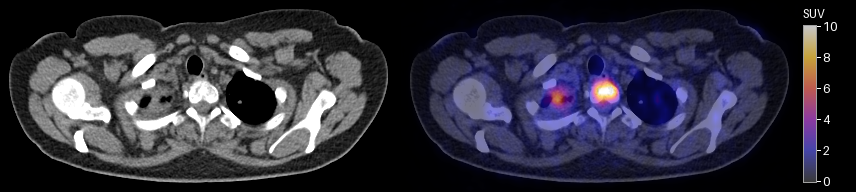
FDG PET/CT, axial view; left: CT; right: fused PET/CT.
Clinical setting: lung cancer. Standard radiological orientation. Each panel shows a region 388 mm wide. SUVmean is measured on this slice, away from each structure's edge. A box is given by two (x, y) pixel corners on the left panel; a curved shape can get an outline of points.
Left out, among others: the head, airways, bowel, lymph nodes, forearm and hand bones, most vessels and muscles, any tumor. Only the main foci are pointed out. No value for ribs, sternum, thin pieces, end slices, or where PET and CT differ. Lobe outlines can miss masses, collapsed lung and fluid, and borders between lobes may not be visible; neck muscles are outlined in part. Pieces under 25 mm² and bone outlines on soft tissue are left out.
Level of the thoracic inlet.
Left upper lobe (226, 72)-(275, 122): SUVmean 1.2. Left thyroid lobe at (200, 47)-(211, 58). Left deep back muscles, (206, 122)-(233, 145), SUVmean 1.1. Right deep back muscles (171, 120)-(198, 144): SUVmean 1.3. Left clavicle: (229, 46)-(249, 62). Right clavicle at (132, 54)-(155, 78). Right humerus (52, 78)-(86, 115): SUVmean 0.6. Left scapula, outline (322, 90) (331, 92) (335, 101) (320, 115) (320, 128) (312, 150) (306, 151) (309, 131) (300, 127) (286, 135) (270, 153) (270, 147) (302, 120), SUVmean 1.6. The right scapula is at (69, 102)-(109, 121) and (73, 130)-(87, 151), SUVmean 1.5. Vertebrae (parts of two levels), (190, 82)-(218, 102) and (211, 108)-(219, 113) and (186, 111)-(216, 135) and (174, 116)-(182, 124) and (222, 116)-(235, 127), no mean, as the focus overlaps it. The right ribs are at (142, 80)-(155, 88) and (126, 102)-(136, 115) and (137, 115)-(171, 128). Left ribs at (243, 69)-(261, 79) and (276, 89)-(284, 102) and (220, 106)-(240, 124) and (265, 114)-(282, 128).
Focal uptake at the edge of the spine, at (191, 77)-(217, 106): peak above SUV 10, the top of the scale. A focus of increased uptake lies in the lower neck or upper chest, right of the midline, next to a right rib, at (147, 86)-(168, 108); peak SUV 7.0 in this picture.